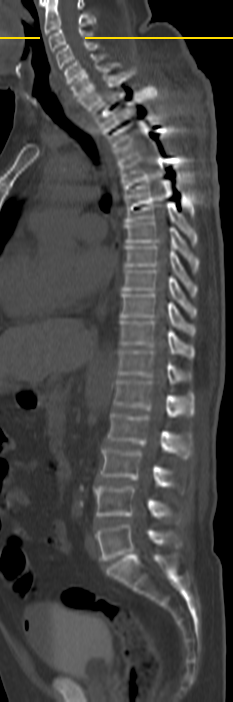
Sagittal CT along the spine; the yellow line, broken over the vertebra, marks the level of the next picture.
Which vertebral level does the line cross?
The slice is at C3.
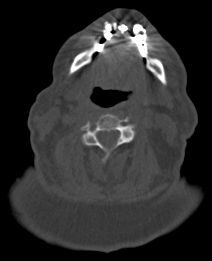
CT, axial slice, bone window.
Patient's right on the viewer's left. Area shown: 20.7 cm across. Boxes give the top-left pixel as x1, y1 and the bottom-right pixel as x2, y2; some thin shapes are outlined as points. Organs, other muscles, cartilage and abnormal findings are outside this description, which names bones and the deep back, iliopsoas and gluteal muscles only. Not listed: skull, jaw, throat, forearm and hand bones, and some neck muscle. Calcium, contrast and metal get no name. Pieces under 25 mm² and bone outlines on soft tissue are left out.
[{"structure": "C3 vertebra", "location": "x1=81 y1=114 x2=134 y2=161"}]